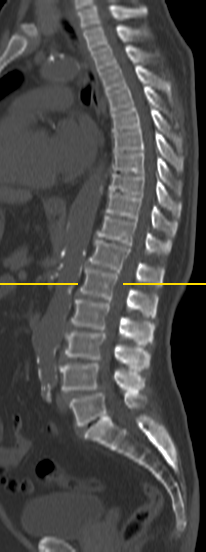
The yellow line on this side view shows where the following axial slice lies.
Level: L1.
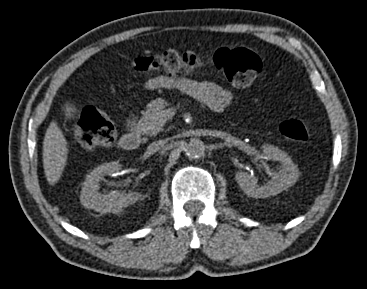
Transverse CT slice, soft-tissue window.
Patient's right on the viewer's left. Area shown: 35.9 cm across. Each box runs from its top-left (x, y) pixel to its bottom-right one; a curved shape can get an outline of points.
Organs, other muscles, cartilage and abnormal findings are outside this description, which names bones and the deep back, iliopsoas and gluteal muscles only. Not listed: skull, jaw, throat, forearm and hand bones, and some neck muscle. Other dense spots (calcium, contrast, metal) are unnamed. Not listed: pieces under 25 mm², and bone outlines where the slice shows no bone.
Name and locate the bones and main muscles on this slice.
The part of T12 is at (190, 231) to (198, 247) and (181, 216) to (189, 226) and (199, 216) to (208, 223). L1 vertebra: (172, 167) to (217, 229). Left 9th rib at (316, 82) to (323, 89). Left 10th rib at (333, 134) to (340, 164). Left 11th rib: (286, 216) to (303, 227). Left 12th rib at (241, 219) to (257, 224). The right 10th rib is at (29, 141) to (34, 155). Right 11th rib: (61, 221) to (86, 238). Right 12th rib: (126, 229) to (150, 237). Left deep back muscles: (202, 221) to (277, 260). Right deep back muscles at (110, 228) to (188, 266). Left psoas at (219, 177) to (223, 195). The right psoas is at (159, 184) to (168, 206).